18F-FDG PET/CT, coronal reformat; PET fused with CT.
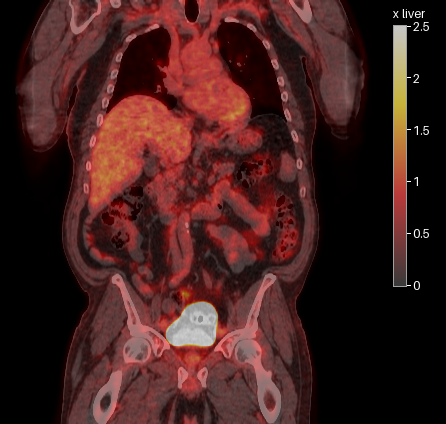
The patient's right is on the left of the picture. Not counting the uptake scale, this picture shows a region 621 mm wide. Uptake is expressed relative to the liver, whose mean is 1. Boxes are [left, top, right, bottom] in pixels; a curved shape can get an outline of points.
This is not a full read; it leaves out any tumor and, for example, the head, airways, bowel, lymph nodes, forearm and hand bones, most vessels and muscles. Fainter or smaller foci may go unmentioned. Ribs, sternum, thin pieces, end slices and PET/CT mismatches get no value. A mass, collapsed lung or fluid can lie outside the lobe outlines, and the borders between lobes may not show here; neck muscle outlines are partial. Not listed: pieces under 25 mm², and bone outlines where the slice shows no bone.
The plane lies in the middle of the trunk.
Structures:
Bladder: [173, 328, 212, 348]; peak above the display maximum of 2.5 x liver
Gallbladder: [143, 158, 152, 173]
Liver: [88, 96, 190, 215] and [226, 129, 237, 134]; mean uptake on this slice 1.0 times the whole liver's mean
Lower lobe of the left lung: [276, 113, 284, 119]
Lower lobe of the right lung: outline 113,96 125,97 118,100 114,106 112,106 107,112 109,101 and [162, 99, 174, 108]
Middle lobe of the right lung: [114, 77, 173, 100]; about 0.3 x liver
Upper lobe of the left lung: [217, 23, 282, 115]; about 0.2 x liver
Upper lobe of the right lung: [117, 28, 169, 80]; about 0.2 x liver
Pancreas: [158, 186, 177, 207] and [214, 163, 233, 177]; about 0.5 x liver
Spleen: [279, 154, 296, 181]
Stomach with its contents: [206, 129, 261, 155]; about 0.6 x liver
Left lobe of the thyroid: [198, 0, 208, 22]; about 0.5 x liver
Right lobe of the thyroid: [173, 0, 184, 20]; about 0.5 x liver
Heart muscle: [217, 86, 250, 127]; about 0.9 x liver
Left atrium: [185, 84, 223, 119]; about 0.9 x liver
Left ventricle: [217, 92, 241, 119]; about 1.0 x liver
Aorta: [183, 41, 210, 67] and [178, 212, 192, 254]; about 0.8 x liver
Left iliac artery: [203, 270, 211, 288]
Left external iliac or femoral artery: [223, 326, 226, 331]
Right iliac artery: outline 185,257 190,257 190,271 176,286 171,288 168,286 168,283 182,271 and [172, 315, 178, 322]; about 0.7 x liver
Left external iliac or femoral vein: [214, 326, 223, 337]; about 1.1 x liver
Right iliac vein: [160, 319, 168, 331]; about 0.9 x liver
Right common iliac vein: [175, 268, 178, 273]
IVC: [170, 233, 181, 264] and [179, 118, 192, 134]; about 0.9 x liver
Portal or splenic vein: [149, 144, 166, 160] and [207, 176, 214, 185]; about 0.6 x liver
Pulmonary artery: [181, 60, 219, 82]; about 0.9 x liver
Left gluteus medius: [271, 287, 289, 339]; about 0.3 x liver
Right gluteus medius: [91, 293, 113, 335]; about 0.3 x liver
Left gluteus minimus: [260, 293, 275, 342]; about 0.3 x liver
Right gluteus minimus: [113, 287, 124, 331]; about 0.3 x liver
Left iliopsoas muscle: outline 260,278 262,278 260,290 246,313 243,325 229,329 226,325 230,318 229,302 232,304 237,302; about 0.3 x liver
Right iliopsoas muscle: [128, 289, 159, 327]; about 0.4 x liver
Left iliac bone and acetabulum: outline 266,274 272,274 275,279 262,293 258,314 255,317 257,321 255,335 243,337 237,344 236,342 231,349 231,355 226,357 219,350 215,350 215,347 226,334 237,328 244,327; about 0.6 x liver
Left pubis: [197, 366, 207, 385]
Right iliac bone and acetabulum: outline 115,274 118,274 123,281 139,322 142,325 154,328 167,341 168,348 161,355 155,354 151,344 149,346 145,340 130,333 123,295 119,287 111,280; about 0.6 x liver
Right pubis: [178, 366, 186, 387]; about 0.6 x liver
Right clavicle: [133, 0, 137, 1]
Left femur: [234, 340, 280, 423]; about 0.3 x liver
Right femur: outline 131,336 148,341 150,347 149,357 143,363 133,361 123,366 114,410 105,423 97,423 93,415 93,403 97,392 108,382 113,371 121,369 124,363 123,347; about 0.3 x liver
Left humerus: [289, 0, 310, 22]; about 0.4 x liver
Right humerus: [69, 0, 101, 33]; about 0.4 x liver
Right scapula: [110, 0, 120, 7]
Right ribs: [145, 24, 157, 31] and [126, 34, 135, 40] and [116, 53, 122, 61] and [110, 69, 117, 78] and [108, 84, 114, 93] and [102, 98, 108, 108] and [97, 114, 102, 127] and [90, 137, 95, 145] and [86, 161, 90, 170] and [84, 184, 88, 192]
Left ribs: [225, 19, 238, 22] and [247, 24, 255, 31] and [262, 41, 269, 48] and [272, 60, 278, 68] and [278, 77, 283, 85] and [281, 92, 287, 100] and [284, 109, 290, 121] and [291, 131, 297, 142] and [297, 159, 301, 168] and [301, 188, 304, 196]
On PET there is increased uptake at [166, 302, 217, 344], in or next to the bladder (peak above the display maximum of 2.5 x liver). The bladder's uptake reaches beyond its CT outline.